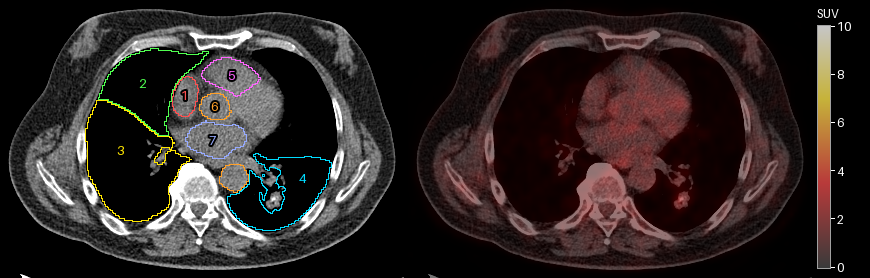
FDG PET/CT, transverse slice; left: CT; right: fused PET/CT.
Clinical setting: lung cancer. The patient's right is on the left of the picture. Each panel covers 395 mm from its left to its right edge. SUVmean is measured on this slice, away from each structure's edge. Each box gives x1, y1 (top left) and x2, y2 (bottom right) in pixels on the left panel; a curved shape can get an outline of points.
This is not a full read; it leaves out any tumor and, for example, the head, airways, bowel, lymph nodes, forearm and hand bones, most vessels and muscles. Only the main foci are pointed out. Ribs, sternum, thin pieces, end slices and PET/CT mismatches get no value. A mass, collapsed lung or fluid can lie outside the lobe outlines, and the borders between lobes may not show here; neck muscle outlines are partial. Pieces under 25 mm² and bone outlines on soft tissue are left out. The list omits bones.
The slice passes through the chest.
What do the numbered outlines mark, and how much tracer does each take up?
1: right atrium, SUVmean 1.2
2: right middle lobe, SUVmean 0.5
3: right lower lobe, SUVmean 0.5
4: left lower lobe, SUVmean 0.5
5: right ventricle, SUVmean 1.1
6: aorta, SUVmean 1.5
7: left atrium, SUVmean 1.4
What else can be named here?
Left upper lobe: x1=253 y1=50 x2=335 y2=161; SUVmean 0.4
Myocardium: x1=236 y1=80 x2=281 y2=132; SUVmean 1.7
Left ventricle: x1=235 y1=105 x2=238 y2=112
Left deep back muscles: x1=205 y1=227 x2=246 y2=249; SUVmean 0.7
Right deep back muscles: x1=155 y1=224 x2=194 y2=249; SUVmean 0.8